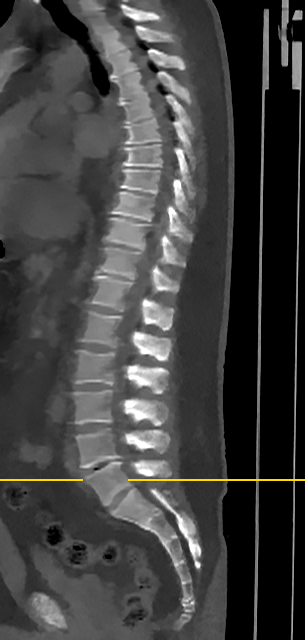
The yellow line on this side view shows where the following axial slice lies.
The line crosses the L5 vertebral body.
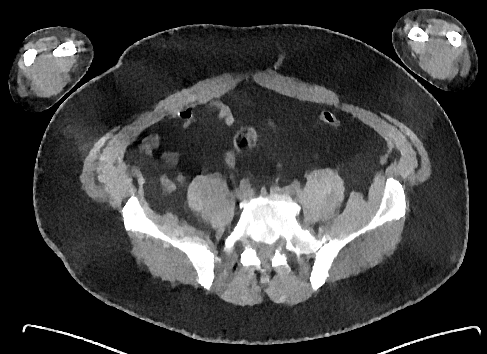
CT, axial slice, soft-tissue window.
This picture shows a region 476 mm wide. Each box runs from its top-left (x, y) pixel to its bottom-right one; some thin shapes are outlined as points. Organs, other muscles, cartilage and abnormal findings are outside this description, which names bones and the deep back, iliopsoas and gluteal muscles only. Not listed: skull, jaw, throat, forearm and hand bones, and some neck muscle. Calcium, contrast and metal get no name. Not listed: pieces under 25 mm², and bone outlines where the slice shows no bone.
On this slice:
L5 vertebra: (226, 198) to (312, 253) and (244, 252) to (258, 265) and (273, 254) to (284, 265)
Left ilium: outline (390, 177) (403, 189) (403, 216) (350, 240) (335, 255) (324, 282) (313, 290) (310, 275) (318, 252) (330, 241) (343, 240) (372, 221) (381, 208) (385, 185)
Right ilium: outline (133, 194) (145, 217) (163, 234) (189, 245) (203, 246) (212, 255) (209, 288) (199, 283) (195, 266) (182, 250) (165, 240) (124, 227) (121, 211)
Sacrum: (305, 240) to (321, 251)
Left deep back muscles: (271, 266) to (307, 302)
Right deep back muscles: (218, 260) to (260, 302)
Left gluteus medius: (331, 220) to (404, 279)
Right gluteus medius: (128, 233) to (194, 282)
Left iliopsoas: (298, 170) to (384, 235)
Right psoas: (188, 176) to (233, 228)
Right iliacus: (146, 206) to (199, 240)